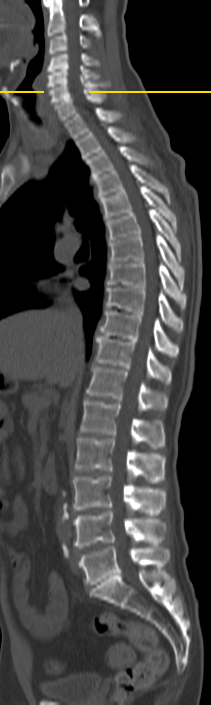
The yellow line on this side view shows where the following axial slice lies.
The line crosses the C6 vertebral body.
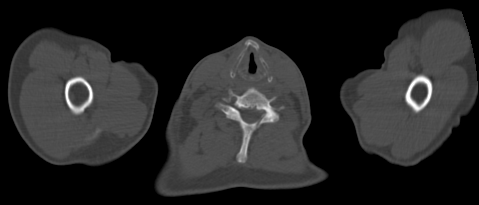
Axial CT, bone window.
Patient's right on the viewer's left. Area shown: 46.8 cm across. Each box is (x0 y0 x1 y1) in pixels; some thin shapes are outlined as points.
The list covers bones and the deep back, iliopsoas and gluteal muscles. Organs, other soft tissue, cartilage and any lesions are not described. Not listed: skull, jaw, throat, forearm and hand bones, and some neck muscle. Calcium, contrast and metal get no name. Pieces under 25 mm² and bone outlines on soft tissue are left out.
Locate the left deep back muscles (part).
At (251 135 272 161).
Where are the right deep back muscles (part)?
At (205 127 235 158).
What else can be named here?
C6 vertebra: outline 249,89 258,90 268,100 274,97 268,103 277,109 282,107 276,112 278,120 255,128 265,116 265,109 237,106 235,96 230,100 222,99 229,96 229,90 241,97
Part of C7: outline 217,103 238,110 245,123 256,123 248,138 245,162 237,160 243,143 242,124 235,117 231,119 221,109 216,108
Left humerus: (405 73 432 112)
Right humerus: (65 75 92 114)